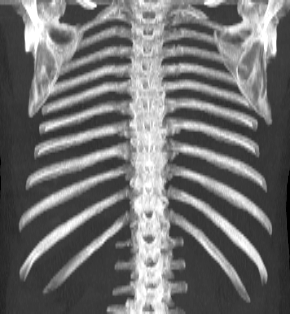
Thick-slab coronal CT projection of the posterior ribs.
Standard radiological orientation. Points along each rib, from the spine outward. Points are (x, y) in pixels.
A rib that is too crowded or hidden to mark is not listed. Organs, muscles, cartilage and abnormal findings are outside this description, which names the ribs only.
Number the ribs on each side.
Right 1st rib: (122, 6) (100, 13)
Left 1st rib: (181, 7) (200, 13)
Right 2nd rib: (120, 16) (99, 24)
Left 2nd rib: (178, 19) (199, 22) (218, 26)
Right 3rd rib: (118, 31) (97, 38)
Left 3rd rib: (177, 34) (197, 35)
Right 4th rib: (117, 51) (96, 56) (75, 64)
Left 4th rib: (176, 51) (197, 52) (217, 58)
Right 5th rib: (117, 69) (96, 74) (75, 82)
Left 5th rib: (175, 68) (196, 68) (217, 75)
Right 6th rib: (116, 87) (95, 90) (75, 99)
Left 6th rib: (175, 85) (195, 86) (216, 92)
Right 7th rib: (117, 106) (96, 110) (76, 118)
Left 7th rib: (175, 103) (196, 103) (217, 110)
Right 8th rib: (118, 128) (97, 132) (77, 138)
Left 8th rib: (176, 125) (197, 125) (218, 134)
Right 9th rib: (119, 149) (98, 156) (77, 164)
Left 9th rib: (177, 148) (198, 151) (219, 161)
Right 10th rib: (119, 171) (98, 178) (77, 188)
Left 10th rib: (177, 171) (198, 177) (219, 188)
Right 11th rib: (119, 196) (98, 207) (78, 219)
Left 11th rib: (177, 195) (198, 204) (220, 221)
Right 12th rib: (120, 222) (100, 240) (80, 257)
Left 12th rib: (178, 219) (200, 236) (222, 260)